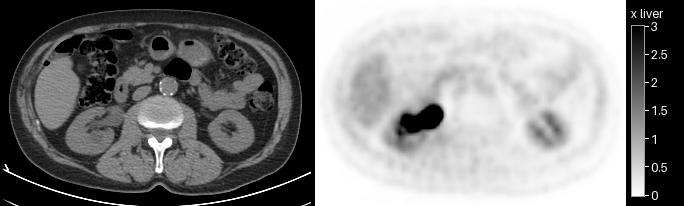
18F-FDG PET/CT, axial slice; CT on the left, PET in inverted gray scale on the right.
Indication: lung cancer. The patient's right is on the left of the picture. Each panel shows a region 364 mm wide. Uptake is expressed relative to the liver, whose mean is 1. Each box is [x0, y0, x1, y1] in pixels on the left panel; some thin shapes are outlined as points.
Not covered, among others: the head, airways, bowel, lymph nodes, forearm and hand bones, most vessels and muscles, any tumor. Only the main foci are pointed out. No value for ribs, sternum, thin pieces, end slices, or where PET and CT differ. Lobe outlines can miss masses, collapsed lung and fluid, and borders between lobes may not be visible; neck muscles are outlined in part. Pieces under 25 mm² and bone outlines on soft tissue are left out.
Abdominal level.
[{"structure": "left kidney", "location": "[207, 109, 254, 152]", "uptake": "mean uptake 1.2 times the liver's"}, {"structure": "right kidney", "location": "[65, 107, 113, 153]"}, {"structure": "liver", "location": "[34, 57, 79, 129]", "uptake": "here 1.0 times the whole liver's mean"}, {"structure": "pancreas", "location": "[124, 66, 152, 85]", "uptake": "mean uptake 0.9 times the liver's"}, {"structure": "stomach", "location": "[148, 35, 176, 60] and [179, 40, 209, 57]", "uptake": "mean uptake 0.4 times the liver's"}, {"structure": "aorta", "location": "[159, 77, 177, 94]", "uptake": "mean uptake 0.7 times the liver's"}, {"structure": "inferior vena cava", "location": "[133, 86, 150, 99]"}, {"structure": "left deep back muscles", "location": "[165, 147, 217, 182]", "uptake": "mean uptake 0.3 times the liver's"}, {"structure": "right deep back muscles", "location": "[100, 148, 153, 180]", "uptake": "mean uptake 0.5 times the liver's"}, {"structure": "left psoas", "location": "[182, 110, 195, 138]", "uptake": "mean uptake 0.4 times the liver's"}, {"structure": "right psoas", "location": "[122, 109, 137, 139]", "uptake": "mean uptake 0.7 times the liver's"}, {"structure": "vertebra", "location": "[141, 122, 179, 128] and [148, 138, 171, 172]"}]
Increased uptake in or close to the right kidney lies at [81, 103, 128, 138]; peak above 3 times the liver's mean, the top of the scale.